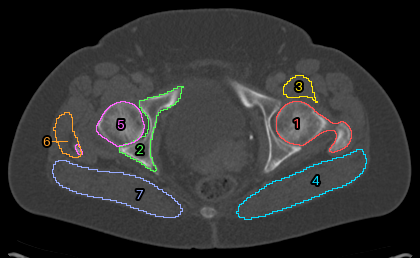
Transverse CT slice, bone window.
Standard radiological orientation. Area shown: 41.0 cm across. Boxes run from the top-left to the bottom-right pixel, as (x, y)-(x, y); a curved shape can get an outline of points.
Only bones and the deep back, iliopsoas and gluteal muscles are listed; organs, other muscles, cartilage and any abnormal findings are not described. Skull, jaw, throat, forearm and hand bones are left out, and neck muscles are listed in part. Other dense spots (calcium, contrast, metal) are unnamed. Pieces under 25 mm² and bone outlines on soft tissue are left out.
The slice passes through the pelvis.
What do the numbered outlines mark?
1: left femur
2: right pelvic bone around the acetabulum
3: left iliopsoas muscle
4: left gluteus maximus
5: right femur
6: right gluteus medius
7: right gluteus maximus
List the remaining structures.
Left acetabulum, superior pubic ramus and ischium: outline (228, 77) (257, 93) (279, 100) (281, 104) (270, 124) (280, 136) (301, 146) (298, 152) (267, 173) (263, 168) (267, 164) (270, 146) (262, 111) (258, 107) (243, 105) (225, 81)
Coccyx or lowest sacrum: (200, 208)-(215, 218)
Right gluteus minimus: (78, 134)-(89, 148)
Right iliopsoas muscle: (107, 75)-(137, 96)